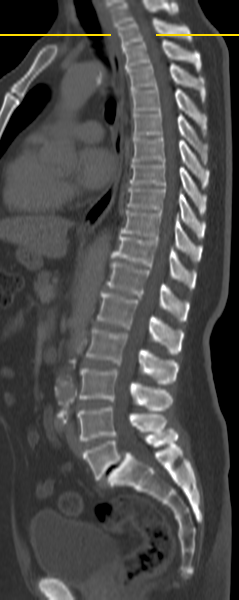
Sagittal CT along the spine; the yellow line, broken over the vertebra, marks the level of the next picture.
The line crosses the T2 vertebral body.
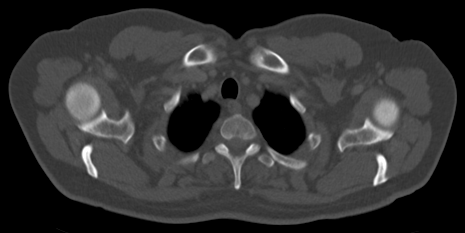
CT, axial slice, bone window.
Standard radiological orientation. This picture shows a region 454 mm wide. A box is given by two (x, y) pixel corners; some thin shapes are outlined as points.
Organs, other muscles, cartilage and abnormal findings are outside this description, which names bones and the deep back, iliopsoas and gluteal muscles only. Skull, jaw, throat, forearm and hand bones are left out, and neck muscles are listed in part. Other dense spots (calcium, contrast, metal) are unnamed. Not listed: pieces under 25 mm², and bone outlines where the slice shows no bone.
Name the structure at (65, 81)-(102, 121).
Right humerus.
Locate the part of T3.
At (258, 154)-(273, 166) and (201, 153)-(213, 163) and (246, 144)-(259, 150) and (218, 144)-(226, 150).
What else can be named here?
Right clavicle: (180, 44)-(217, 67)
T2 vertebra: (220, 115)-(256, 140) and outline (215, 147) (228, 151) (232, 156) (242, 156) (246, 151) (257, 150) (240, 165) (237, 189) (234, 187) (235, 176) (232, 164) (228, 158) (218, 153)
Left humerus: (369, 97)-(400, 127)
Right 3rd rib: (183, 154)-(198, 162)
Left clavicle: (250, 48)-(290, 74)
Left 1st rib: (289, 96)-(304, 113)
Left scapula: (338, 115)-(394, 150) and (373, 152)-(387, 185)
Right 2nd rib: (152, 136)-(165, 150)
Left 3rd rib: outline (267, 148) (305, 164) (299, 169) (284, 165) (275, 161)
Right deep back muscles: (199, 157)-(232, 181)
Right 1st rib: (165, 93)-(179, 112)
Left deep back muscles: (243, 160)-(273, 184)
Left 2nd rib: (308, 134)-(319, 148)
Right scapula: (76, 108)-(133, 143) and (81, 143)-(97, 177)